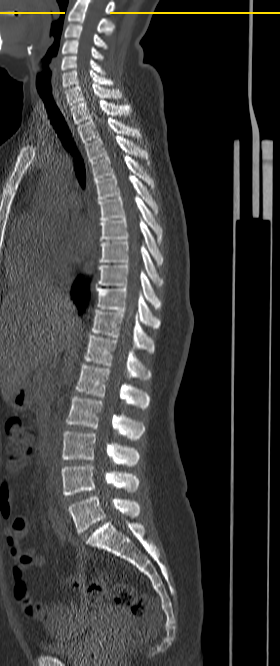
Sagittal CT along the spine; the yellow line, broken over the vertebra, marks the level of the next picture.
The line runs through the body of C2.
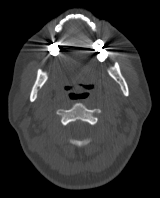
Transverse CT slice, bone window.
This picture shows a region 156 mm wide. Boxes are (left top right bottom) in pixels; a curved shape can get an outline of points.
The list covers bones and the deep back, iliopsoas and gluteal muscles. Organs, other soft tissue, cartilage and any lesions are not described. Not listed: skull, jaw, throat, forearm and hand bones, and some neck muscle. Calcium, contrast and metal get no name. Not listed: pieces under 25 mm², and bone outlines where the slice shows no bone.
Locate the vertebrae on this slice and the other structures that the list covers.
On this slice:
Part of C1: (70 139 89 146)
C2 vertebra: (57 103 99 124)